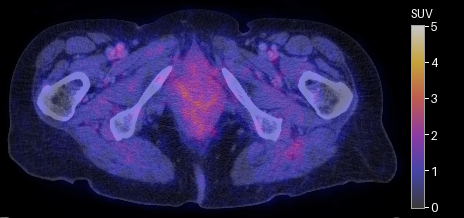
PET/CT with FDG, axial view; PET fused with CT.
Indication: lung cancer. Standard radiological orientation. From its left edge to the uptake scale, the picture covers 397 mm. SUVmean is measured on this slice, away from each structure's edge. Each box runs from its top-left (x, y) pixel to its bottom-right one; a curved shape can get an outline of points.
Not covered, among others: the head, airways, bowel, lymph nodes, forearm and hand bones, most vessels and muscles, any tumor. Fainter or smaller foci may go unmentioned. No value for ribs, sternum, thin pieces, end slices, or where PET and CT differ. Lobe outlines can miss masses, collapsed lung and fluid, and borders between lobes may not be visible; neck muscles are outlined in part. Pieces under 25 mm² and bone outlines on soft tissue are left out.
The slice passes through the pelvis.
On this slice:
Left gluteus maximus: (235, 128) to (336, 184); SUVmean 1.1
Right gluteus maximus: (70, 126) to (171, 181); SUVmean 1.0
Left iliopsoas: (283, 59) to (305, 75); SUVmean 1.1
Right iliopsoas: (75, 54) to (103, 73); SUVmean 1.1
Left inferior pubic (ischiopubic) ramus and ischium: outline (223, 68) (233, 74) (260, 111) (280, 119) (276, 139) (258, 135) (254, 122) (227, 85) (221, 71); SUVmean 1.0
Right inferior pubic (ischiopubic) ramus and ischium: outline (167, 66) (171, 66) (168, 75) (140, 108) (133, 133) (126, 138) (115, 138) (110, 130) (110, 119) (136, 105) (158, 72); SUVmean 1.0
Left femur: (298, 71) to (352, 119); SUVmean 0.7
Right femur: (37, 71) to (89, 120); SUVmean 0.6